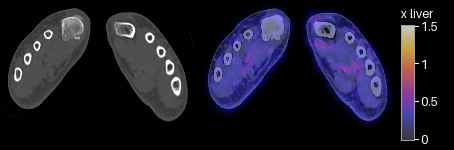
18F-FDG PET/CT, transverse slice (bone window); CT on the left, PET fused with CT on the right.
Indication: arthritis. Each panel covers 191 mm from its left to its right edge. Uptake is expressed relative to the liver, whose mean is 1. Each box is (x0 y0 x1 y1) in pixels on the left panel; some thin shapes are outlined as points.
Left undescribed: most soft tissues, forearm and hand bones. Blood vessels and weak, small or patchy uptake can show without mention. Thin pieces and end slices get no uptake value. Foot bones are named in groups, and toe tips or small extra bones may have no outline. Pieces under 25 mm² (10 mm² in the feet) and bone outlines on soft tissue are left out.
The slice passes through the ankles or feet.
Left metatarsal bones outline 146,31 155,35 155,41 165,49 175,65 181,80 179,96 172,91 165,63 157,54 156,46 146,41 and (114 20 136 37): mean uptake 0.1 times the liver's. Right metatarsal bones (60 14 84 39) and (23 40 41 65) and (14 66 22 82) and (43 28 53 39): mean uptake 0.1 times the liver's.